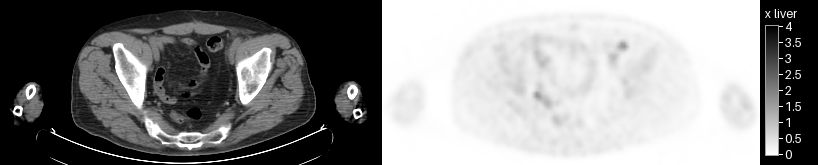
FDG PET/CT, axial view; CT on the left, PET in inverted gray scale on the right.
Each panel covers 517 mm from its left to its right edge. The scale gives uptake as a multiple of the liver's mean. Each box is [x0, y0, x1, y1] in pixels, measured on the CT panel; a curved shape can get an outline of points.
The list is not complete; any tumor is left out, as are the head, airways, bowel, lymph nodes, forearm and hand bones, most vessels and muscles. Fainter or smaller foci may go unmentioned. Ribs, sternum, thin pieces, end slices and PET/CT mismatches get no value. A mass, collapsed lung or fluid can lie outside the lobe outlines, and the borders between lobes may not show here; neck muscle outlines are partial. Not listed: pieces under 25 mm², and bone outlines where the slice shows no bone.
Pelvic level.
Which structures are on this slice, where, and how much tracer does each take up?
Anatomy and uptake:
Left external iliac or femoral artery: [232, 38, 240, 47]
Right external iliac or femoral artery: [148, 38, 156, 46]
Left external iliac or femoral vein: [227, 46, 235, 61]
Right external iliac vein: [152, 46, 158, 60]
Left gluteus maximus: outline 291,102 295,102 293,110 274,125 238,141 228,142 228,139 252,117; mean uptake 0.2 times the liver's
Right gluteus maximus: outline 92,105 105,107 125,116 148,134 156,145 144,145 116,134 94,115 91,110; mean uptake 0.3 times the liver's
Left gluteus medius: outline 294,60 298,65 301,87 298,98 295,101 252,111 254,105 282,82 290,63; mean uptake 0.2 times the liver's
Right gluteus medius: outline 88,58 92,60 98,77 114,92 121,103 129,107 129,110 94,102 86,95 80,83 80,66 81,62; mean uptake 0.3 times the liver's
Left gluteus minimus: outline 282,56 287,60 282,72 271,87 259,96 277,59; mean uptake 0.2 times the liver's
Right gluteus minimus: outline 98,52 106,56 111,71 126,92 126,97 121,95 98,71 96,59; mean uptake 0.3 times the liver's
Left iliopsoas: [236, 36, 281, 60]; mean uptake 0.4 times the liver's
Right iliopsoas: [105, 33, 150, 64]; mean uptake 0.4 times the liver's
Left ilium and acetabulum: [237, 48, 270, 103]; mean uptake 0.5 times the liver's
Right ilium: [113, 43, 145, 108] and [145, 118, 153, 128]; mean uptake 0.6 times the liver's
Sacrum: [153, 124, 227, 149]; mean uptake 0.3 times the liver's